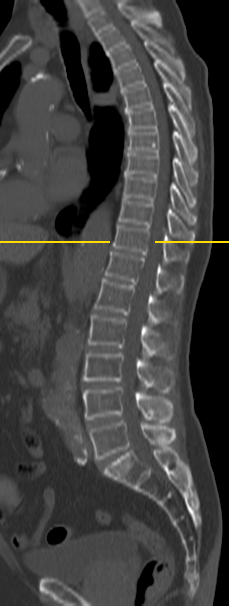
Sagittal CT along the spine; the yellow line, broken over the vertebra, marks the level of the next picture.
Level: T11.
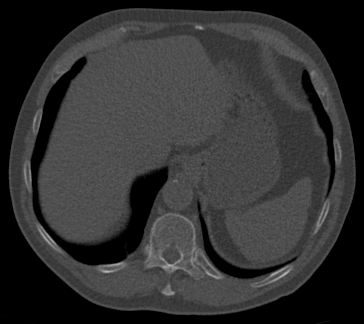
Transverse CT slice, bone window.
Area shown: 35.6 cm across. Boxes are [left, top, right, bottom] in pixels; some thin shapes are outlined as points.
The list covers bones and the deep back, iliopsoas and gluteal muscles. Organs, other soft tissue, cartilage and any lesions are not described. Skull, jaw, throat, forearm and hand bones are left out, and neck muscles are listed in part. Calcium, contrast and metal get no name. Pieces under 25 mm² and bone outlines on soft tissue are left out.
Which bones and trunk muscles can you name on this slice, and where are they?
Labeled structures:
Part of T10: [162, 284, 174, 295]
T11: [144, 213, 203, 278]
Left rib 7: [318, 88, 328, 109]
Left rib 8: [333, 139, 340, 166]
Left rib 9: [313, 201, 328, 234]
Left rib 10: [250, 265, 291, 286]
Left rib 11: outline 198,249 220,273 222,278 207,274 195,262 194,257
Right rib 7: [52, 65, 64, 81]
Right rib 8: [33, 110, 41, 134]
Right rib 9: [24, 161, 31, 192]
Right rib 10: [38, 224, 63, 254]
Right rib 11: [98, 262, 126, 272]
Left paraspinal muscles: [175, 276, 240, 301]
Right paraspinal muscles: [93, 269, 161, 292]